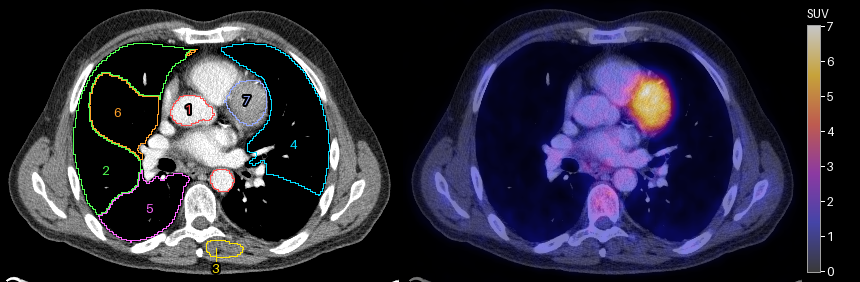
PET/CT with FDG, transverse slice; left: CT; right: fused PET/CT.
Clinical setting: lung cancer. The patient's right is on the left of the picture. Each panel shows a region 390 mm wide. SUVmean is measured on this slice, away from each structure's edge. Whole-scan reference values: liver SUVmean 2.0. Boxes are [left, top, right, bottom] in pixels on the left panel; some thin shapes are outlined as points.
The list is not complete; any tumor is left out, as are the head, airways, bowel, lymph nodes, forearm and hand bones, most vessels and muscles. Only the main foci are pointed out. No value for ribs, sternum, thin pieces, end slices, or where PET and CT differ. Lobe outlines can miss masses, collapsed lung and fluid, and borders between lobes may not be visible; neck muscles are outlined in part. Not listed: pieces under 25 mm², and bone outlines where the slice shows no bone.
The slice passes through the chest.
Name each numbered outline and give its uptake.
1: aorta, SUVmean 1.8, similar to the liver
2: right upper lobe, SUVmean 0.4, well below the liver
3: left deep back muscles, SUVmean 0.7
4: left upper lobe, SUVmean 0.5, well below the liver
5: right lower lobe, SUVmean 0.7, well below the liver
6: right middle lobe, SUVmean 0.4, well below the liver
7: myocardium, SUVmean 6.1, well above the liver
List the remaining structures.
Left lower lobe: [223, 175, 319, 240]; SUVmean 0.7, well below the liver
Left atrium: [183, 126, 234, 160]; SUVmean 1.8, similar to the liver
Right atrium: [161, 86, 172, 109]
Right ventricle: [186, 56, 240, 100]; SUVmean 1.8, similar to the liver
Pulmonary artery: [147, 150, 163, 165]
Right deep back muscles: [161, 240, 194, 259]; SUVmean 0.8
Left scapula: outline 360,180 364,182 361,194 338,217 332,219 332,216 347,203 352,185
Right scapula: outline 34,173 42,180 47,197 64,216 57,214 45,198 34,189 32,181
Sternum: [185, 29, 224, 43]
Vertebrae (parts of two levels): [166, 184, 225, 245] and [196, 249, 202, 256]; SUVmean 2.5
Right ribs: [70, 67, 89, 112] and [69, 169, 78, 200] and [86, 217, 105, 240] and [133, 233, 165, 252]
Left ribs: [293, 56, 325, 102] and [330, 141, 337, 169] and [320, 189, 332, 216] and [270, 235, 305, 252]